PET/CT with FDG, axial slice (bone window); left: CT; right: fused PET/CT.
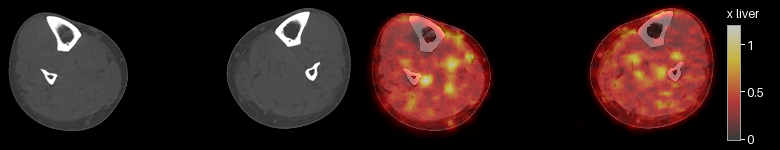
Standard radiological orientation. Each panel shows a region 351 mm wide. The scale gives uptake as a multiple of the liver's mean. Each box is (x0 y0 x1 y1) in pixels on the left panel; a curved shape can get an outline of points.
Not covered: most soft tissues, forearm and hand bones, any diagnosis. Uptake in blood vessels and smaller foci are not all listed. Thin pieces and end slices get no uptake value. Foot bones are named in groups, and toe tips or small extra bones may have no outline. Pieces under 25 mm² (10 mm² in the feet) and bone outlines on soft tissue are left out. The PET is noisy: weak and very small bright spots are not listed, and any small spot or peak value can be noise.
The slice passes through the lower legs.
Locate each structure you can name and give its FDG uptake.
The left fibula is at (305 61 320 80). The right fibula is at (41 69 57 85). Left tibia, (275 11 309 46), about 0.1 x liver. The right tibia is at (47 15 80 53), about 0.2 x liver.